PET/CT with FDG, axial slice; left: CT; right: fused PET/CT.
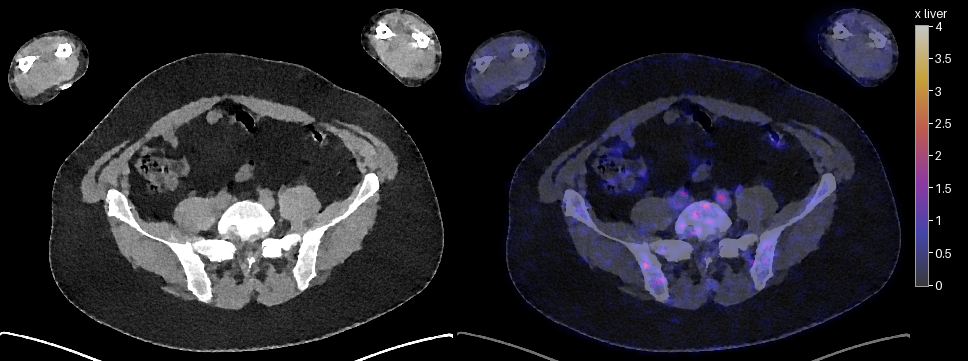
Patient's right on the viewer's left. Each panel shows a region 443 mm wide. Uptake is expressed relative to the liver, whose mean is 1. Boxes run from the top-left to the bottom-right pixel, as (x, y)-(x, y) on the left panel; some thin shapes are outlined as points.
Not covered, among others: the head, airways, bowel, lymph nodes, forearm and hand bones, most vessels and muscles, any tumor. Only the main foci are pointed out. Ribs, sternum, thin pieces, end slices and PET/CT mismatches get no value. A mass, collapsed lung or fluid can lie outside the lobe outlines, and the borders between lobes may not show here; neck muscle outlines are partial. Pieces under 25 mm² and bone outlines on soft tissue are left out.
Pelvis.
[{"structure": "left iliac artery", "location": "(264, 187)-(272, 194)"}, {"structure": "right iliac artery", "location": "(216, 191)-(228, 198)"}, {"structure": "left iliac vein", "location": "(260, 191)-(274, 208)"}, {"structure": "right iliac vein", "location": "(210, 197)-(228, 210)"}, {"structure": "left deep back muscles", "location": "(258, 263)-(292, 302)", "uptake": "mean uptake 0.2 times the liver's"}, {"structure": "right deep back muscles", "location": "(215, 263)-(246, 305)", "uptake": "mean uptake 0.2 times the liver's"}, {"structure": "right gluteus maximus", "location": "(160, 286)-(186, 298)"}, {"structure": "left gluteus medius", "location": "(318, 197)-(377, 268)", "uptake": "mean uptake 0.2 times the liver's"}, {"structure": "right gluteus medius", "location": "(110, 219)-(185, 282)", "uptake": "mean uptake 0.2 times the liver's"}, {"structure": "left iliopsoas", "location": "(278, 186)-(354, 227)", "uptake": "mean uptake 0.1 times the liver's"}, {"structure": "right iliopsoas", "location": "(139, 199)-(212, 241)", "uptake": "mean uptake 0.2 times the liver's"}, {"structure": "left ilium", "location": "outline (371, 171) (378, 176) (378, 189) (358, 209) (322, 233) (313, 268) (315, 275) (306, 289) (300, 290) (293, 270) (305, 234) (341, 216) (356, 200) (363, 179)", "uptake": "mean uptake 0.7 times the liver's"}, {"structure": "right ilium", "location": "outline (108, 190) (123, 194) (130, 215) (142, 228) (167, 241) (190, 245) (209, 279) (209, 301) (201, 301) (188, 289) (184, 267) (167, 244) (138, 232) (117, 216) (108, 215)", "uptake": "mean uptake 0.7 times the liver's"}, {"structure": "sacrum", "location": "(193, 239)-(233, 261) and (264, 234)-(301, 253) and (248, 257)-(255, 267)", "uptake": "mean uptake 0.4 times the liver's"}, {"structure": "vertebra", "location": "(217, 201)-(273, 236) and (264, 251)-(275, 256)", "uptake": "mean uptake 0.9 times the liver's"}]